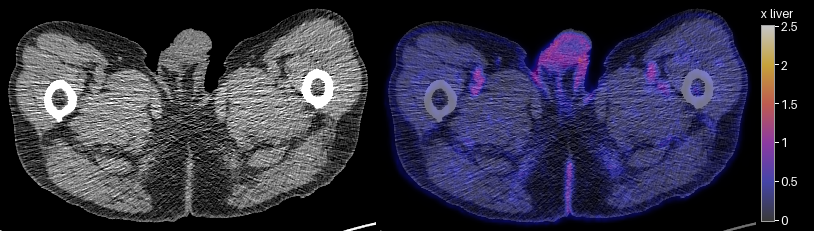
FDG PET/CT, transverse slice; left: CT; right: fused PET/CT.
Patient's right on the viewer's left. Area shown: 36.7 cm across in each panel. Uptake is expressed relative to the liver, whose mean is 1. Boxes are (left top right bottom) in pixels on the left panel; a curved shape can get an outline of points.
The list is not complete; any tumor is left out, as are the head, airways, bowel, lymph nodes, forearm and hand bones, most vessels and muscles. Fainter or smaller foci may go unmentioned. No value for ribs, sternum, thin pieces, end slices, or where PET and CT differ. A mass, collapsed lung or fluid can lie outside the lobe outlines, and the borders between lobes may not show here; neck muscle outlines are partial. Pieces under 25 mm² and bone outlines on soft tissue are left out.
Upper thighs.
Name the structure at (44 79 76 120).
Right femur, mean uptake 0.2 times the liver's.
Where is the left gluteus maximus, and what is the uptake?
Outline 318,132 326,135 328,143 325,157 314,173 261,199 238,200 239,191 244,186; mean uptake 0.3 times the liver's.
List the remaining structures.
Right gluteus maximus: (45 143 146 210); mean uptake 0.3 times the liver's
Left femur: (301 69 333 108); mean uptake 0.3 times the liver's